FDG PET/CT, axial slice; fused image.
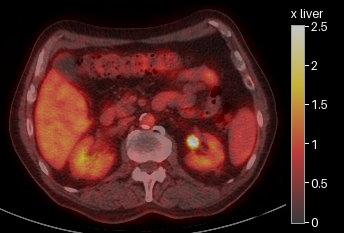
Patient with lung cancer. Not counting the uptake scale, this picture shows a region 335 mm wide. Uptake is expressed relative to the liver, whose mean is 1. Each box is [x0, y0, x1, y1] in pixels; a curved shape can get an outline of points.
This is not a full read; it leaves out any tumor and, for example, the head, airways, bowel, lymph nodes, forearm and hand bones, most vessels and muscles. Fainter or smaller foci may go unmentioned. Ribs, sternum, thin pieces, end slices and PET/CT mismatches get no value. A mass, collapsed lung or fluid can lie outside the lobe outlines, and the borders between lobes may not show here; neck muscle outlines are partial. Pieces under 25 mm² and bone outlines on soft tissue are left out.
The slice passes through the abdomen.
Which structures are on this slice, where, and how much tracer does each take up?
On this slice:
- Gallbladder: [53, 53, 75, 80]; mean uptake 0.3 times the liver's
- Left kidney: [185, 133, 224, 170]; mean uptake 1.1 times the liver's
- Right kidney: [69, 137, 113, 178]; mean uptake 1.2 times the liver's
- Liver: [34, 69, 88, 169]; mean uptake on this slice 1.1 times the whole liver's mean
- Pancreas: [111, 98, 134, 116]; mean uptake 0.6 times the liver's
- Spleen: [229, 108, 255, 164]; mean uptake 0.8 times the liver's
- Aorta: [139, 113, 154, 127]
- Inferior vena cava: [119, 119, 128, 125]
- Left deep back muscles: [155, 179, 214, 207]; mean uptake 0.3 times the liver's
- Right deep back muscles: [85, 182, 143, 206]; mean uptake 0.3 times the liver's
- Left psoas: [170, 154, 175, 163]
- Right psoas: [122, 151, 127, 167]
- Vertebrae (parts of two levels): [127, 133, 170, 162] and [132, 168, 138, 179] and [159, 168, 164, 177] and [137, 171, 162, 201]
- Right ribs: [28, 95, 34, 101] and [27, 120, 32, 135] and [39, 162, 47, 174] and [65, 188, 76, 192]
- Left ribs: [236, 63, 245, 69] and [245, 77, 254, 89] and [257, 112, 262, 126] and [247, 156, 255, 168]
On PET there is increased uptake at [188, 136, 197, 147], in or next to the left kidney (peak above 2.5 times the liver's mean, the top of the scale).